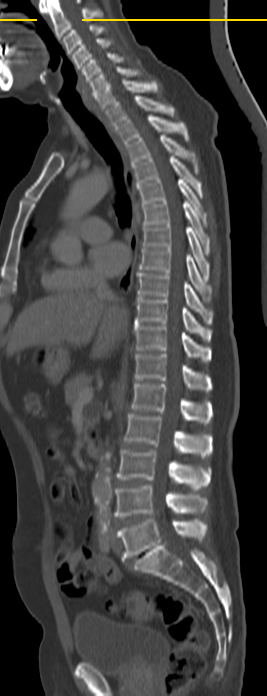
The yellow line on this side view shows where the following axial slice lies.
The slice is at C2.
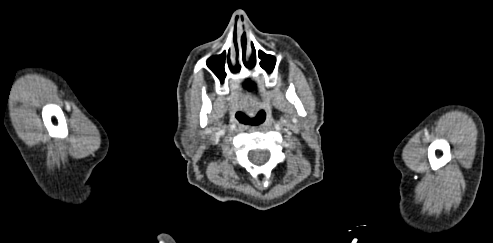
CT, axial slice, soft-tissue window.
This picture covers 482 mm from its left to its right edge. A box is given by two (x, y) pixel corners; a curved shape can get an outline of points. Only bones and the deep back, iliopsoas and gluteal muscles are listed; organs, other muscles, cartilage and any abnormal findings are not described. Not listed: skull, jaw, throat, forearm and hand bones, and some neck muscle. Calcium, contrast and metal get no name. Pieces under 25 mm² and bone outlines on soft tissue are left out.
On this slice:
- C2 vertebra: (228, 132)-(290, 177)
- Left humerus: (428, 139)-(450, 169)
- Right humerus: (42, 104)-(67, 138)